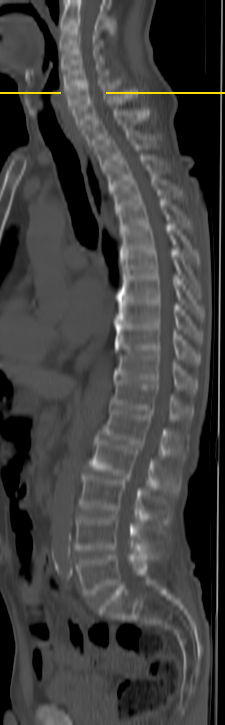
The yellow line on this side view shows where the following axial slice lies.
The slice is at C6.
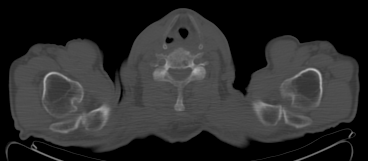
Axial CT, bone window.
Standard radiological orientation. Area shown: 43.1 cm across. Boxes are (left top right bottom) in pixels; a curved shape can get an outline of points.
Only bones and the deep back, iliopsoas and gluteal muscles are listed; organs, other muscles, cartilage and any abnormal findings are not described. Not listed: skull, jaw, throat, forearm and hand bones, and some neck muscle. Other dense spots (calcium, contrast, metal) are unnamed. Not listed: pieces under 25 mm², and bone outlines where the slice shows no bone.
C6: (152 49 206 88). Part of C7 at (174 94 183 110) and (154 68 163 74). Left clavicle at (253 101 281 122). Right clavicle: (80 104 109 128). Left humerus at (282 67 322 111). The right humerus is at (42 71 82 118). Left scapula at (282 104 310 126). Right scapula at (50 113 79 132). The left paraspinal muscles (part) are at (187 87 205 109). The right paraspinal muscles (part) are at (153 90 170 107).